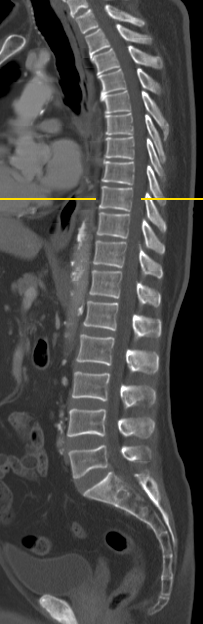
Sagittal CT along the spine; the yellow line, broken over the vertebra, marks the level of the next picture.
The line crosses the T9 vertebral body.
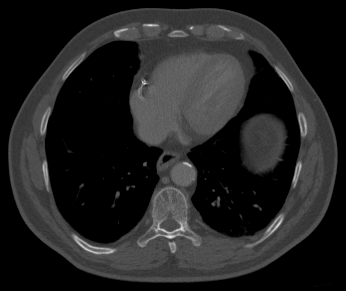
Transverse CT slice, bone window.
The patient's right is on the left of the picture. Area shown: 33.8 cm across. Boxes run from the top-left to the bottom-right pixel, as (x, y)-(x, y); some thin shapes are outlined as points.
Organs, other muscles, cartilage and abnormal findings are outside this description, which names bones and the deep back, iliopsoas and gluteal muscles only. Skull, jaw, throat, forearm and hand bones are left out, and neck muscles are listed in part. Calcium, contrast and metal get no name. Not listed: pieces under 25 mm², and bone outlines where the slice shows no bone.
On this slice:
- Part of T8: (169, 241)-(175, 251)
- T9 vertebra: (138, 187)-(202, 246)
- Left 6th rib: (276, 67)-(292, 91)
- Left 7th rib: (298, 114)-(306, 136)
- Left 8th rib: (292, 163)-(300, 188)
- Left 9th rib: (244, 215)-(282, 246)
- Right 6th rib: (62, 55)-(83, 79)
- Right 7th rib: (39, 109)-(49, 134)
- Right 8th rib: (42, 161)-(48, 191)
- Right 9th rib: (73, 235)-(117, 254)
- Left deep back muscles: (178, 240)-(225, 263)
- Right deep back muscles: (121, 240)-(166, 263)